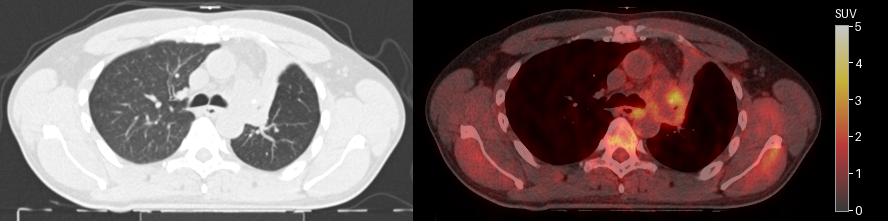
FDG PET/CT, axial view (lung window); CT on the left, PET fused with CT on the right.
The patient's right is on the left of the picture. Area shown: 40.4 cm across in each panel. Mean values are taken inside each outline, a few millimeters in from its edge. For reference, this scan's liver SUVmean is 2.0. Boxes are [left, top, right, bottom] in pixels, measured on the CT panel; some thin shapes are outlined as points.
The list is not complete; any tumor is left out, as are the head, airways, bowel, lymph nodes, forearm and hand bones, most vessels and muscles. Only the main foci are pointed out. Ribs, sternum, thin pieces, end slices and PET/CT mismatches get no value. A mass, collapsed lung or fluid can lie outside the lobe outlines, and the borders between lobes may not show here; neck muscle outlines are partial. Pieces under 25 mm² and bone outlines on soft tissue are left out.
Thoracic level.
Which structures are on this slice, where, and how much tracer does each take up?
[{"structure": "left lower lobe", "location": "[230, 124, 296, 170]", "uptake": "SUVmean about 0.5, well below the liver"}, {"structure": "right lower lobe", "location": "[133, 142, 180, 163]"}, {"structure": "left upper lobe", "location": "[266, 64, 320, 157]", "uptake": "SUVmean about 0.3, well below the liver"}, {"structure": "right upper lobe", "location": "[89, 41, 219, 161]", "uptake": "SUVmean about 0.4, well below the liver"}, {"structure": "aorta", "location": "[206, 50, 236, 78] and [217, 111, 243, 138]", "uptake": "SUVmean about 1.2, below the liver"}, {"structure": "left deep back muscles", "location": "[209, 171, 246, 193]", "uptake": "SUVmean about 0.9"}, {"structure": "right deep back muscles", "location": "[157, 168, 199, 192]", "uptake": "SUVmean about 0.9"}, {"structure": "left scapula", "location": "outline 356,135 364,138 363,146 351,148 338,165 305,188 309,181 323,174 339,161 350,140"}, {"structure": "right scapula", "location": "outline 45,126 54,126 58,129 69,154 84,169 100,178 105,183 104,188 68,156 58,138 44,136"}, {"structure": "sternum", "location": "[193, 25, 224, 42]"}, {"structure": "vertebra", "location": "outline 201,118 206,118 217,133 220,140 217,154 222,160 237,164 238,171 216,168 203,177 191,166 167,171 168,163 187,154 188,133 193,123", "uptake": "SUVmean about 2.2"}, {"structure": "right ribs", "location": "[90, 62, 102, 78] and [80, 90, 86, 104] and [81, 113, 91, 130] and [180, 141, 186, 151] and [98, 142, 122, 166]"}, {"structure": "left ribs", "location": "[261, 36, 274, 46] and [315, 79, 325, 98] and [321, 111, 328, 129] and [312, 138, 320, 155] and [221, 142, 227, 153] and [281, 162, 303, 180]"}]
There is a focus of increased uptake in the chest, left of the midline (peak SUV 3.5 in this picture), at [251, 91, 265, 104].